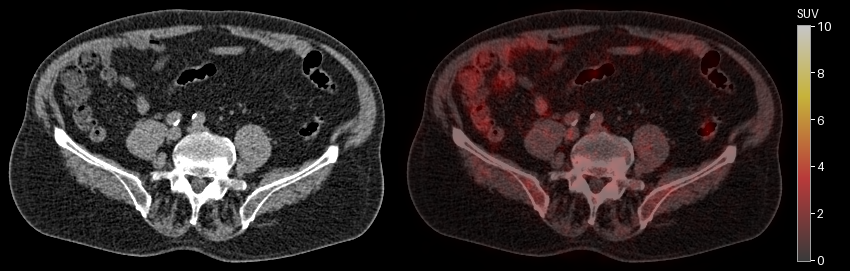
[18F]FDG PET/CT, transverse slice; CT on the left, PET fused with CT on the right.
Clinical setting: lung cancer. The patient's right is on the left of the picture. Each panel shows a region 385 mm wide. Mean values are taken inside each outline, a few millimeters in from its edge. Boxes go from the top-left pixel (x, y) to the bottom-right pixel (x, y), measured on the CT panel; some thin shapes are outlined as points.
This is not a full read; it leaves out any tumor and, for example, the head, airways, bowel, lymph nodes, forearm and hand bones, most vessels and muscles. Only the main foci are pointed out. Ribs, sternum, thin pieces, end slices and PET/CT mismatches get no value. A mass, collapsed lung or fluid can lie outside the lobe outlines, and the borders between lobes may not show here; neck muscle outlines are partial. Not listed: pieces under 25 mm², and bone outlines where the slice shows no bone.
Lower abdomen, at the iliac crests.
Structures:
Left common iliac artery: (192, 112) to (205, 123)
Right iliac artery: (166, 112) to (181, 125)
Left common iliac vein: (188, 123) to (205, 131)
Right common iliac vein: (166, 128) to (181, 140)
Left deep back muscles: (202, 206) to (237, 239); SUVmean 0.6
Right deep back muscles: (152, 194) to (188, 234); SUVmean 0.5
Left gluteus medius: outline (326, 166) (331, 168) (331, 174) (319, 190) (281, 210) (260, 211) (275, 192); SUVmean 0.7
Right gluteus medius: outline (60, 151) (70, 152) (113, 175) (127, 191) (128, 202) (81, 182) (63, 163) (58, 154); SUVmean 0.8
Left psoas: (235, 126) to (268, 170); SUVmean 1.0
Right psoas: (128, 120) to (165, 157); SUVmean 0.9
Left ilium: outline (331, 144) (338, 146) (338, 156) (333, 162) (272, 191) (242, 230) (240, 208) (255, 189) (302, 171) (318, 160); SUVmean 1.3
Right ilium: outline (55, 128) (62, 129) (83, 151) (141, 181) (150, 195) (145, 217) (116, 176) (61, 147) (54, 137); SUVmean 1.4
Vertebra: outline (178, 155) (197, 160) (224, 158) (230, 167) (227, 176) (244, 181) (245, 188) (228, 188) (221, 197) (211, 194) (197, 209) (192, 224) (192, 205) (183, 188) (172, 190) (167, 177) (152, 177) (152, 172) (173, 171); SUVmean 1.2